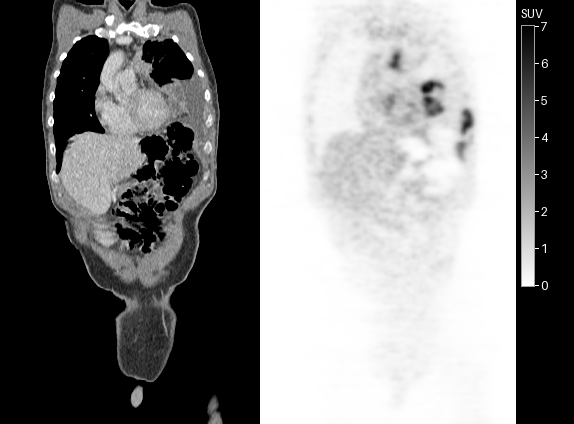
PET/CT with FDG, coronal slice; CT on the left, PET in inverted gray scale on the right.
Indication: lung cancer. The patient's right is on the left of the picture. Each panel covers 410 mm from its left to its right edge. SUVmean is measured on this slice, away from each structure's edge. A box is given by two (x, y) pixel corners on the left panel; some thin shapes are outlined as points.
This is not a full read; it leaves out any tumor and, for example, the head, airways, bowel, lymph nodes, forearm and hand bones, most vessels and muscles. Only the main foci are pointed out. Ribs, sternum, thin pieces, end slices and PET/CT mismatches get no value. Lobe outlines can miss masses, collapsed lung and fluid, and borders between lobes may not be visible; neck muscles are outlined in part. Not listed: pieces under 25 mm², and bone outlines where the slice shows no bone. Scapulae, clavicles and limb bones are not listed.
The plane lies in the front part of the trunk.
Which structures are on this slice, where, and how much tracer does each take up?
Liver (60, 135)-(143, 213) and (100, 235)-(113, 245): SUVmean about 1.4. Right lower lobe at (55, 141)-(64, 172). Right middle lobe (54, 90)-(103, 142): SUVmean about 0.3. The left upper lobe is at (141, 39)-(192, 85), SUVmean about 0.8. The right upper lobe is at (55, 36)-(107, 97), SUVmean about 0.3. The stomach is at (133, 135)-(170, 181), SUVmean about 0.5. The myocardium is at (127, 88)-(169, 130), SUVmean about 2.1. Right atrium (92, 86)-(113, 127): SUVmean about 1.0. Left ventricle (138, 94)-(162, 125): SUVmean about 2.0. Right ventricle, (109, 103)-(139, 136), SUVmean about 1.4. Aorta (100, 53)-(122, 100): SUVmean about 1.3. Main pulmonary artery (116, 68)-(136, 95): SUVmean about 1.1. The sternum is at (108, 23)-(145, 37). Right ribs: (96, 28)-(102, 37) and (74, 38)-(79, 42) and (60, 53)-(66, 61) and (54, 71)-(59, 78) and (50, 94)-(54, 100) and (48, 118)-(53, 127) and (50, 144)-(54, 155) and (52, 173)-(54, 177). Left ribs at (154, 26)-(157, 35) and (172, 36)-(176, 42) and (186, 53)-(192, 61) and (197, 71)-(202, 76) and (205, 90)-(209, 100) and (206, 116)-(211, 125) and (206, 143)-(209, 147).
Focal uptake in the chest, left of the midline, next to the left upper lobe, at (160, 81)-(183, 115): peak SUV 6.7 in this picture. A focus of increased uptake lies in the chest, left of the midline, at (200, 109)-(212, 134); peak SUV 6.2 in this picture. There is a focus of increased uptake in the chest, left of the midline, next to the left upper lobe and the pulmonary artery (peak SUV 5.2 in this picture), at (127, 51)-(140, 70).